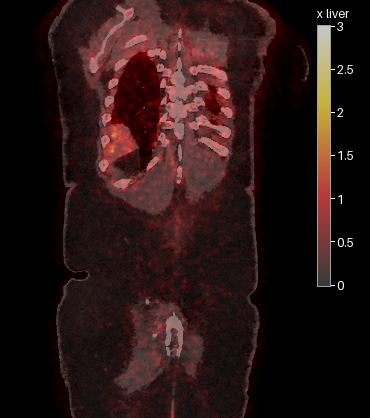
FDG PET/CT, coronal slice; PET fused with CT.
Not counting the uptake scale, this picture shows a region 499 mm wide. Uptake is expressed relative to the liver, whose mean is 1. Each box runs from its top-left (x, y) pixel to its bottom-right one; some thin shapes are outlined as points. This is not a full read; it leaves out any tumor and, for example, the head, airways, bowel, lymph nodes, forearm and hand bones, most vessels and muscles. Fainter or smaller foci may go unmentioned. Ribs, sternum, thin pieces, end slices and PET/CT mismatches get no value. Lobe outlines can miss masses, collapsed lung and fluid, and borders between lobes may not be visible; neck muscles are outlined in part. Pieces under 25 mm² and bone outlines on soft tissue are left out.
The plane lies in the back part of the trunk.
Liver (107, 124) to (137, 159): here 0.8 times the whole liver's mean. Lower lobe of the left lung at (204, 84) to (220, 124). Lower lobe of the right lung, (112, 51) to (160, 164), about 0.4 x liver. The left paraspinal muscles are at (183, 126) to (215, 192) and (181, 40) to (199, 84) and (185, 113) to (195, 122), about 0.4 x liver. Right paraspinal muscles, (134, 131) to (176, 208) and (159, 35) to (176, 70) and (160, 304) to (168, 313), about 0.4 x liver. Left gluteus maximus: (188, 345) to (201, 362). The right gluteus maximus is at (124, 303) to (160, 386), about 0.3 x liver. Right iliac bone: (143, 297) to (148, 303). The sacrum is at (165, 312) to (182, 354) and (152, 332) to (157, 337), about 0.3 x liver. Right scapula at outline (117, 5) (121, 8) (132, 8) (132, 13) (104, 40) (103, 50) (96, 58) (96, 68) (91, 70) (91, 56) (94, 56) (101, 48) (102, 41) (112, 26) (121, 22) (122, 13) (116, 7). The vertebrae (parts of 10 levels) are at (179, 30) to (181, 35) and (178, 41) to (179, 49) and (160, 49) to (165, 58) and (175, 56) to (181, 67) and (189, 65) to (196, 74) and (163, 68) to (184, 82) and (166, 83) to (195, 99) and (166, 99) to (196, 115) and (163, 118) to (183, 137) and (188, 120) to (197, 128) and (161, 139) to (168, 145) and (178, 143) to (181, 158) and (177, 165) to (181, 175) and (177, 180) to (179, 183), about 0.6 x liver. Right ribs at (127, 35) to (145, 45) and (146, 49) to (159, 55) and (115, 59) to (128, 69) and (157, 64) to (162, 72) and (108, 79) to (117, 88) and (160, 80) to (165, 88) and (105, 96) to (114, 107) and (161, 98) to (165, 104) and (160, 113) to (166, 123) and (103, 114) to (111, 125) and (157, 133) to (164, 142) and (102, 135) to (109, 147) and (145, 158) to (157, 170) and (100, 159) to (107, 170) and (115, 179) to (130, 187). Left ribs: (197, 65) to (224, 79) and (195, 81) to (208, 90) and (216, 88) to (228, 98) and (194, 98) to (204, 105) and (219, 108) to (231, 117) and outline (197, 116) (204, 116) (214, 125) (225, 126) (229, 130) (227, 137) (222, 137) (209, 125) (197, 123) and (200, 136) to (227, 155).